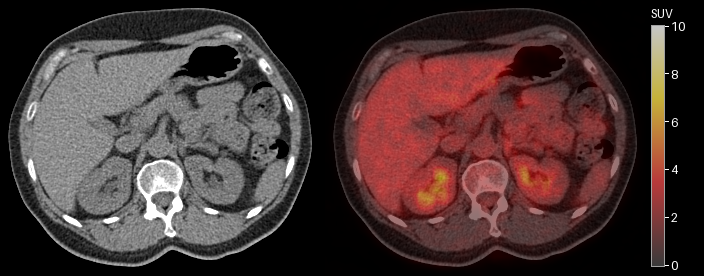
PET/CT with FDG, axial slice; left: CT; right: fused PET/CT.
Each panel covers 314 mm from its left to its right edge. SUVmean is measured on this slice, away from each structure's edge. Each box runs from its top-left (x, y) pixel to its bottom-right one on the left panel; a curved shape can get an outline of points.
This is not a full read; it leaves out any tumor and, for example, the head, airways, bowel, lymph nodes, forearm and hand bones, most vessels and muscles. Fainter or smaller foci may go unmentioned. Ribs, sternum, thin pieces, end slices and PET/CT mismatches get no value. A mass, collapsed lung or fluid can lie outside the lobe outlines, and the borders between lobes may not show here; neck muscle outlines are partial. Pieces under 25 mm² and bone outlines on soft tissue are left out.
The slice passes through the abdomen.
[{"structure": "left adrenal", "location": "(178, 139) to (194, 155)"}, {"structure": "gallbladder", "location": "(95, 121) to (108, 128)"}, {"structure": "left kidney", "location": "(185, 155) to (242, 203)", "uptake": "mean SUV 3.2, similar to the liver"}, {"structure": "right kidney", "location": "(78, 156) to (131, 214)", "uptake": "mean SUV 3.7, above the liver"}, {"structure": "liver", "location": "(32, 44) to (196, 212)", "uptake": "mean SUV 2.9"}, {"structure": "pancreas", "location": "outline (165, 93) (187, 96) (202, 131) (208, 135) (205, 140) (227, 154) (211, 154) (192, 145) (181, 131) (180, 121) (168, 111) (156, 117) (138, 117) (143, 107)", "uptake": "mean SUV 1.7, below the liver"}, {"structure": "spleen", "location": "(252, 159) to (285, 201)", "uptake": "mean SUV 1.9, below the liver"}, {"structure": "stomach with its contents", "location": "(160, 42) to (244, 92)", "uptake": "mean SUV 0.8, well below the liver"}, {"structure": "aorta", "location": "(146, 136) to (168, 157)", "uptake": "mean SUV 2.2, below the liver"}, {"structure": "IVC", "location": "(115, 133) to (140, 152)", "uptake": "mean SUV 2.4, below the liver"}, {"structure": "portal or splenic vein", "location": "(131, 116) to (154, 128)"}, {"structure": "left paraspinal muscles", "location": "(175, 209) to (237, 242)", "uptake": "mean SUV 0.8"}, {"structure": "right paraspinal muscles", "location": "(94, 216) to (162, 248)", "uptake": "mean SUV 0.9"}, {"structure": "vertebrae (parts of two levels)", "location": "(137, 159) to (182, 218) and (174, 196) to (182, 209) and (151, 204) to (179, 235)", "uptake": "mean SUV 2.1"}, {"structure": "right ribs", "location": "(28, 102) to (34, 120) and (29, 161) to (36, 180) and (64, 216) to (80, 226) and (105, 218) to (119, 223)"}, {"structure": "left ribs", "location": "(260, 59) to (271, 74) and (285, 95) to (291, 111) and (286, 158) to (293, 177) and (246, 207) to (261, 217) and (205, 209) to (216, 212)"}]
Increased uptake in or close to the left kidney lies at (194, 166) to (210, 185) and (219, 179) to (224, 187); brightest of these: SUV up to 5.5 here. On PET there is increased uptake at (92, 169) to (123, 205), in or next to the right kidney (SUV up to 7.0 here).